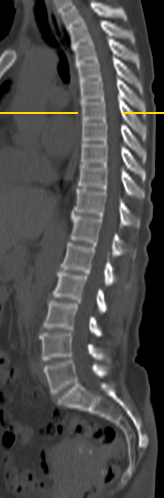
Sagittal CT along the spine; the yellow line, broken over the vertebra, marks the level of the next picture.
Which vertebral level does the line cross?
The line crosses the T7 vertebral body.
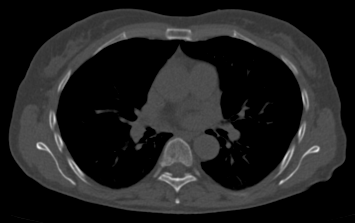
Axial CT, bone window.
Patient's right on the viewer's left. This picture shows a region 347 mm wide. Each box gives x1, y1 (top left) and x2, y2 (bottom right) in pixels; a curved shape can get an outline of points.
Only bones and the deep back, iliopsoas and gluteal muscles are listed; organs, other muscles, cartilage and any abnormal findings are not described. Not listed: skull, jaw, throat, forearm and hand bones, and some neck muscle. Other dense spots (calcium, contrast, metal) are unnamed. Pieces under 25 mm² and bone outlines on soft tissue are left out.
| Structure | Location |
|---|---|
| T7 | x1=164 y1=139 x2=192 y2=165 and x1=158 y1=174 x2=197 y2=190 |
| left rib 3 | x1=233 y1=31 x2=257 y2=45 |
| left rib 4 | x1=282 y1=57 x2=297 y2=74 |
| left rib 5 | x1=302 y1=89 x2=307 y2=110 |
| left rib 6 | x1=298 y1=123 x2=304 y2=142 |
| left rib 7 | x1=275 y1=148 x2=294 y2=178 |
| right rib 3 | x1=93 y1=32 x2=126 y2=54 |
| right rib 4 | x1=58 y1=71 x2=70 y2=91 |
| right rib 5 | x1=50 y1=111 x2=55 y2=130 |
| right rib 6 | x1=54 y1=134 x2=63 y2=151 |
| right rib 7 | x1=68 y1=159 x2=89 y2=184 |
| right rib 8 | x1=156 y1=162 x2=163 y2=174 |
| sternum | x1=165 y1=28 x2=192 y2=40 |
| left scapula | x1=279 y1=145 x2=319 y2=184 |
| right scapula | x1=36 y1=142 x2=74 y2=184 |
| left paraspinal muscles | x1=182 y1=185 x2=215 y2=202 |
| right paraspinal muscles | x1=142 y1=183 x2=172 y2=201 |